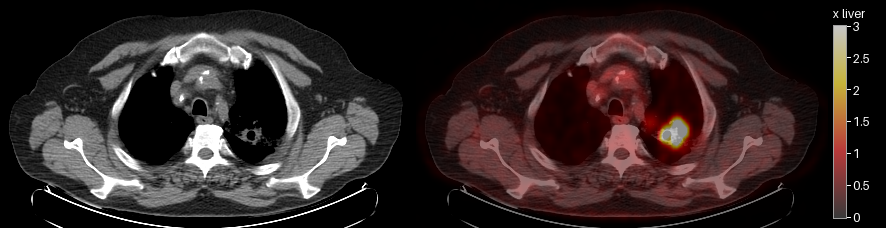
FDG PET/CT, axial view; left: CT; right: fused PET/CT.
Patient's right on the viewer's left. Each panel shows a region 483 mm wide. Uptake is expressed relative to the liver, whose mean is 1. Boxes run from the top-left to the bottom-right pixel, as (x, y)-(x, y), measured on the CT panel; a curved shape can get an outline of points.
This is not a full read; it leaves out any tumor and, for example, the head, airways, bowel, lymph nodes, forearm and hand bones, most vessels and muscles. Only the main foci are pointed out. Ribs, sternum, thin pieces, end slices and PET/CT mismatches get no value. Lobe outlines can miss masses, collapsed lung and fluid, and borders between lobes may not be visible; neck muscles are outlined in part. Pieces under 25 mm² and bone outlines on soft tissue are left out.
Thoracic level.
Left upper lobe (225, 63)-(286, 162): mean uptake 0.3 times the liver's. The right upper lobe is at (120, 67)-(193, 163), mean uptake 0.2 times the liver's. The left deep back muscles are at (209, 166)-(237, 187), mean uptake 0.4 times the liver's. The right deep back muscles are at (171, 165)-(201, 188), mean uptake 0.3 times the liver's. Left scapula: outline (330, 136) (344, 138) (345, 142) (332, 147) (325, 160) (309, 174) (308, 182) (318, 189) (315, 193) (304, 196) (296, 181) (271, 182) (274, 177) (301, 175) (316, 165) (326, 151). Right scapula at outline (77, 138) (82, 141) (87, 160) (99, 171) (114, 178) (135, 179) (140, 185) (116, 183) (104, 197) (94, 194) (92, 190) (103, 184) (102, 178) (86, 163) (77, 149) (67, 148) (64, 144) (65, 141) (70, 142). The sternum is at (175, 32)-(232, 60). Vertebrae (parts of two levels): (200, 126)-(218, 129) and (186, 128)-(228, 175). Right ribs at outline (130, 82) (124, 104) (121, 109) (113, 115) (112, 111) (114, 105) and (187, 139)-(190, 147) and (116, 148)-(139, 169). The left ribs are at outline (267, 57) (274, 63) (299, 110) (295, 130) (290, 136) (287, 131) (288, 113) (284, 91) and (244, 58)-(250, 67) and (221, 139)-(230, 154) and (254, 164)-(277, 174).
There is a focus of increased uptake in the left lung field, in or next to the left upper lobe (peak above 3 times the liver's mean, the top of the scale), at (243, 116)-(273, 148).